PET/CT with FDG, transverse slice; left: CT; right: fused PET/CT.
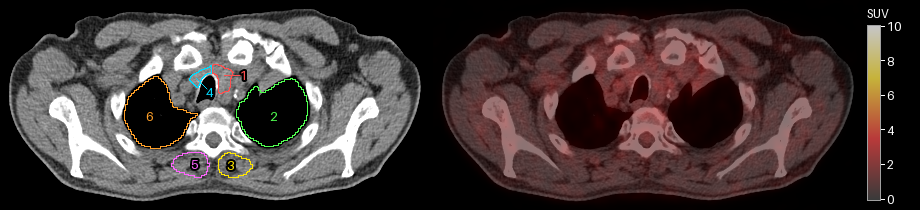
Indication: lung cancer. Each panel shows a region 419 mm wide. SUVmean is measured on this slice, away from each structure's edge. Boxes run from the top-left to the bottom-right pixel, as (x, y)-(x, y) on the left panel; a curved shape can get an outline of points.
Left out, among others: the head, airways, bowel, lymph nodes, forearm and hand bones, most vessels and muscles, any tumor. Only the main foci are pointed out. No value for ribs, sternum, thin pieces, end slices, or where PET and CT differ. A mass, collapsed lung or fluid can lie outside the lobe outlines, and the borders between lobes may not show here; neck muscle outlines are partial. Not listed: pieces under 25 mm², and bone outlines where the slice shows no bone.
The slice passes through the chest.
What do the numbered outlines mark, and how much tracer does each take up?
1: left thyroid lobe, SUVmean about 1.7
2: left upper lobe, SUVmean about 0.5
3: left deep back muscles, SUVmean about 0.8
4: right thyroid lobe
5: right deep back muscles, SUVmean about 1.0
6: right upper lobe, SUVmean about 0.6
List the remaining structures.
Left clavicle: (226, 40)-(252, 65); SUVmean about 1.2
Right clavicle: (173, 45)-(202, 70); SUVmean about 1.5
Left scapula: outline (367, 97) (375, 101) (378, 113) (364, 120) (357, 129) (350, 175) (343, 175) (345, 157) (338, 148) (317, 152) (289, 173) (340, 134) (356, 106); SUVmean about 1.0
Right scapula: outline (62, 95) (73, 102) (86, 133) (111, 156) (106, 158) (102, 151) (95, 149) (84, 150) (79, 158) (81, 176) (71, 173) (67, 127) (49, 112) (52, 101); SUVmean about 1.2
Sternum: (224, 29)-(244, 40) and (187, 33)-(204, 42)
Vertebrae (parts of two levels): (199, 107)-(232, 121) and outline (201, 119) (208, 124) (227, 127) (230, 138) (244, 147) (246, 154) (229, 148) (221, 149) (215, 155) (203, 149) (185, 149) (188, 142) (198, 137); SUVmean about 1.3
Right ribs: (139, 56)-(161, 81) and (111, 95)-(124, 118) and (186, 121)-(196, 134) and (116, 135)-(138, 154)
Left ribs: (262, 42)-(289, 74) and (307, 84)-(321, 109) and (232, 123)-(250, 143) and (299, 124)-(317, 148)